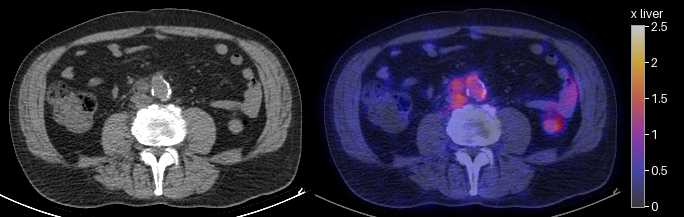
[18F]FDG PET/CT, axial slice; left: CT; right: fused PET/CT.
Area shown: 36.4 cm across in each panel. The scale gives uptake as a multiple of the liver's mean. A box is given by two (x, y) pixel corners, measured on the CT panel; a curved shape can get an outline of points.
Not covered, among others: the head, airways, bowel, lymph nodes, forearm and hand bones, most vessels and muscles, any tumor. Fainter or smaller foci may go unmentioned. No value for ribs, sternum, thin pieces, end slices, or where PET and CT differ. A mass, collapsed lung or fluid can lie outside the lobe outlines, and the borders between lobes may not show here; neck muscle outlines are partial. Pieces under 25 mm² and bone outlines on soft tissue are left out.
The slice passes through the abdomen.
Aorta, (150, 74)-(170, 99), about 1.0 x liver. The IVC is at (131, 92)-(147, 104). The left paraspinal muscles are at (165, 161)-(215, 197), about 0.3 x liver. Right paraspinal muscles, (98, 164)-(152, 196), about 0.3 x liver. Left psoas muscle, (186, 109)-(213, 152), about 0.3 x liver. Right psoas muscle, (102, 114)-(129, 152), about 0.3 x liver. Vertebrae (parts of two levels), (132, 107)-(184, 145) and (167, 149)-(178, 163) and outline (146, 153) (153, 156) (157, 163) (166, 153) (172, 159) (172, 162) (163, 168) (160, 194) (155, 193) (153, 168) (143, 159), about 0.3 x liver.